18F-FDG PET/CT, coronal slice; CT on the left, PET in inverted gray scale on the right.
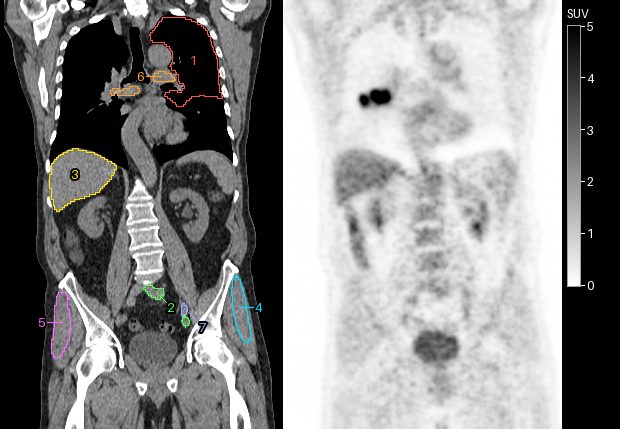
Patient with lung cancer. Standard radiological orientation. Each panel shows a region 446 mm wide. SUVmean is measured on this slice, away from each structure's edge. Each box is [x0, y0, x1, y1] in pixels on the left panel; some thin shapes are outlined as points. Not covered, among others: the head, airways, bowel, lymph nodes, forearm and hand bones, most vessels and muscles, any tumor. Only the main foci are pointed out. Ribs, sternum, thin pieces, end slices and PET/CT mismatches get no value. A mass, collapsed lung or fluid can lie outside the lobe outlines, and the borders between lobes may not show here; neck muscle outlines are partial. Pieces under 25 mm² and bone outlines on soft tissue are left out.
The plane lies in the middle of the trunk.
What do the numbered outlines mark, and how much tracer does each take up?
1: left upper lobe, SUVmean 0.4
2: left iliac vein, SUVmean 1.9
3: liver, SUVmean 2.2
4: left gluteus medius, SUVmean 0.9
5: right gluteus medius, SUVmean 0.9
6: pulmonary artery, SUVmean 1.6
7: left iliac artery
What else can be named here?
Left adrenal gland: [168, 174, 174, 179]
Right adrenal gland: [112, 172, 118, 181]
Urinary bladder: [129, 332, 176, 362]; peak SUV 3.8 in this picture
Left kidney: [169, 189, 207, 241]; SUVmean 1.9
Right kidney: [77, 197, 104, 237]
Left lower lobe: [153, 96, 231, 164]; SUVmean 0.2
Right lower lobe: [49, 96, 126, 168] and [117, 101, 121, 104]; SUVmean 0.4
Right upper lobe: [62, 21, 128, 96]; SUVmean 0.3
Spleen: outline 206,150 222,155 232,170 234,181 230,194 223,192 222,187 217,183 217,178 204,162 197,162 196,160 188,160 181,164 176,162 183,155 191,154 192,152 205,152; SUVmean 1.2
Myocardium: [165, 114, 187, 143]; SUVmean 1.4
Left atrium: [139, 97, 168, 134]; SUVmean 1.5
Aorta: [121, 111, 156, 188] and [148, 47, 170, 65]; SUVmean 1.4
Right iliac artery: [126, 296, 133, 304]
Right common iliac vein: [129, 281, 142, 297]; SUVmean 1.5
Right iliac vein: [115, 315, 124, 325]
Portal and splenic vein: [194, 176, 198, 179]
Left gluteus minimus: [223, 294, 238, 346]; SUVmean 0.8
Right gluteus minimus: [68, 300, 83, 349]; SUVmean 1.1
Left iliopsoas: outline 158,206 184,249 197,298 206,288 214,284 218,275 222,272 222,282 218,293 195,321 192,321 190,317 190,309 187,303 179,297 176,288 173,286 165,256 164,240 159,231 161,221 156,213 and [220, 377, 225, 383]; SUVmean 0.8
Right iliopsoas: outline 122,215 123,226 127,234 128,256 130,257 128,287 123,301 111,317 111,325 106,325 82,301 79,290 80,288 84,294 98,302 108,302 107,277 115,236 117,235 and [88, 388, 91, 392]; SUVmean 0.7
Left ilium and acetabulum: outline 226,259 238,271 232,275 224,294 221,314 219,315 219,331 221,334 218,338 204,338 196,346 192,346 191,361 189,362 187,361 187,343 190,332 194,324 208,310 209,305 222,287 223,262; SUVmean 1.1
Left inferior pubic (ischiopubic) ramus: [166, 378, 177, 391]; SUVmean 1.0
Right ilium and acetabulum: outline 68,272 72,274 76,291 81,301 114,333 119,343 123,366 119,366 117,356 115,355 114,357 105,347 86,346 86,328 82,315 67,290 58,286; SUVmean 1.0
Right inferior pubic (ischiopubic) ramus: [136, 382, 146, 394]
Left clavicle: [185, 0, 194, 3]
Right clavicle: [71, 0, 83, 10]
Left femur: outline 209,335 219,337 233,358 231,370 234,378 234,387 235,391 240,393 246,407 249,428 230,428 230,395 226,378 208,362 198,362 195,357 196,341 200,337 208,337; SUVmean 0.6
Right femur: [65, 345, 114, 428]; SUVmean 0.6
Left humerus: [221, 0, 249, 12]; SUVmean 0.5
Right humerus: [20, 0, 46, 20]; SUVmean 0.5
Left scapula: [221, 6, 234, 20]
Right scapula: outline 60,0 66,2 67,10 64,12 55,11 47,35 39,40 37,44 33,21 40,19 50,4 56,6 and [38, 67, 47, 106]; SUVmean 1.0
Vertebrae (parts of six levels): [119, 0, 145, 10] and [129, 11, 142, 14] and [129, 182, 150, 199] and [126, 202, 156, 224] and [128, 227, 161, 248] and [133, 249, 163, 273]; SUVmean 1.9
Right ribs: [123, 9, 125, 14] and [90, 15, 103, 23] and [70, 28, 78, 35] and [60, 41, 66, 50] and [57, 56, 62, 65] and [56, 73, 61, 81] and [56, 88, 61, 98] and [55, 107, 59, 119] and [50, 131, 55, 143] and [46, 159, 48, 171] and [48, 197, 50, 205]
Left ribs: [171, 9, 183, 14] and [197, 19, 205, 25] and [209, 32, 215, 38] and [216, 47, 221, 57] and [219, 67, 224, 78] and [222, 86, 227, 96] and [225, 103, 229, 115] and [227, 127, 232, 138] and [232, 154, 236, 166] and [234, 191, 237, 199]
Increased uptake in or close to the left kidney lies at [192, 225, 194, 228]; peak SUV 4.3 in this picture.
There is a focus of increased uptake in the right lung field, in or next to the right upper lobe (peak above SUV 5, the top of the scale), at [76, 88, 108, 106].